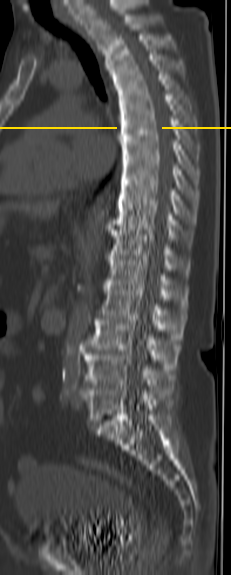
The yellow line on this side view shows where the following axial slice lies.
The slice is at T7.
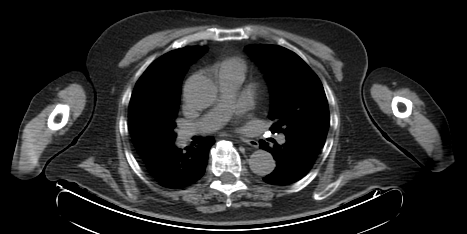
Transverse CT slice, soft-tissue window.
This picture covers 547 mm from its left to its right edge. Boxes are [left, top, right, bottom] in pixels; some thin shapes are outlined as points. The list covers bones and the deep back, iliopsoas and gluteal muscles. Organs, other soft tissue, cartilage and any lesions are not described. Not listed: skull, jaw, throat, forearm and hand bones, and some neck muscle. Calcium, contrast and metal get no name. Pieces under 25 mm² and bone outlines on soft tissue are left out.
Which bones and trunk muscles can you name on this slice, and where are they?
Part of T6 at [227, 198, 230, 206]. T7 vertebra at [212, 141, 240, 176] and [210, 182, 246, 194]. Left 3rd rib: [287, 44, 307, 61]. The left 4th rib is at [324, 85, 333, 104]. The left 5th rib is at [330, 116, 336, 128]. The left 6th rib is at [323, 140, 331, 160]. The left 7th rib is at [287, 173, 315, 192]. The right 4th rib is at [136, 61, 150, 78]. Right 5th rib: [122, 90, 130, 104]. The right 6th rib is at [120, 119, 127, 135]. The right 7th rib is at [126, 153, 146, 182]. Sternum: [216, 29, 244, 40]. Left humerus: [392, 96, 411, 117]. Right humerus: [48, 104, 69, 128]. Left scapula at [315, 179, 339, 198]. Left deep back muscles: [233, 192, 266, 203]. Right deep back muscles: [190, 191, 223, 204].